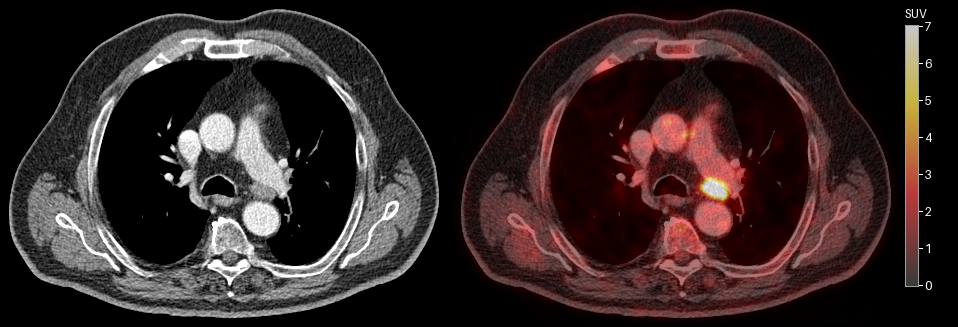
[18F]FDG PET/CT, axial slice; CT on the left, PET fused with CT on the right.
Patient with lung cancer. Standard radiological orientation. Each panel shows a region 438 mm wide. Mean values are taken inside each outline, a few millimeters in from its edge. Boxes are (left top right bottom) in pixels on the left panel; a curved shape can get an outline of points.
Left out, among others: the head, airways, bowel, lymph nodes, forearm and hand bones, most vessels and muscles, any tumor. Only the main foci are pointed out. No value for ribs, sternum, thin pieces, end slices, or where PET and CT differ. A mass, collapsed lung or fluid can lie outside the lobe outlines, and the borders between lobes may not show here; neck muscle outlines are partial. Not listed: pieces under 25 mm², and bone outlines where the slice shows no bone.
Thoracic level.
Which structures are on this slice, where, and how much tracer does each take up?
Anatomy and uptake:
Left lower lobe: (269 200 343 264); SUVmean 0.6
Right lower lobe: (127 209 208 264); SUVmean 0.5
Left upper lobe: (253 63 354 222); SUVmean 0.4
Right upper lobe: (99 61 229 244); SUVmean 0.5
Aorta: (199 114 234 150) and (242 201 278 236); SUVmean 2.1
Pulmonary artery: (235 115 286 194); SUVmean 1.9 away from the focus
Left deep back muscles: (236 272 272 293); SUVmean 0.9
Right deep back muscles: (184 272 223 294); SUVmean 0.7
Left scapula: outline 391,201 396,201 398,204 396,212 391,217 380,221 372,230 368,244 342,265 349,254 356,252 365,244 370,229 382,217 387,204
Right scapula: outline 59,213 66,215 81,231 84,241 91,249 107,254 116,268 105,257 91,252 75,229 61,226 56,220
Sternum: (205 39 245 57)
Vertebra: (211 217 248 253) and (208 262 248 284); SUVmean 2.1
Right ribs: (142 55 165 71) and outline 110,100 111,111 101,137 97,165 92,171 92,182 88,183 88,154 93,132 102,109 and outline 99,229 103,229 114,238 133,265 149,272 151,276 138,273 125,265 105,244
Left ribs: (329 78 354 108) and (356 135 366 170) and outline 358,198 361,200 360,213 348,242 320,273 280,276 251,259 253,251 257,259 273,264 314,265 336,244
A focus of increased uptake lies at the edge of the pulmonary artery, at (248 178 275 199); peak above SUV 7, the top of the scale.